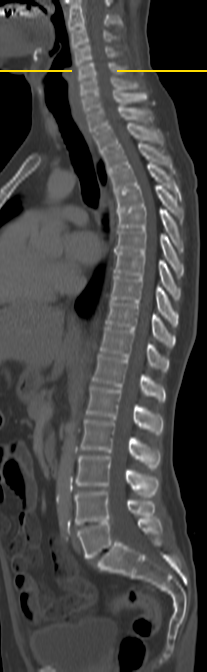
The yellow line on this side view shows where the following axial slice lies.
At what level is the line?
The line runs through the body of C5.
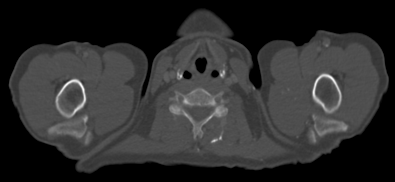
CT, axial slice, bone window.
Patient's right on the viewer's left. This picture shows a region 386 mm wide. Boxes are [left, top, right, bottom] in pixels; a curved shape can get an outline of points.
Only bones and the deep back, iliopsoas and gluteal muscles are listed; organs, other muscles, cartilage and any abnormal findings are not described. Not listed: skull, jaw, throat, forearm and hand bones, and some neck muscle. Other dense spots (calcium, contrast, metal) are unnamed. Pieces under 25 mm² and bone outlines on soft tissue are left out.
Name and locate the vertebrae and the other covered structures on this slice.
The C5 vertebra is at [170, 88, 223, 106] and outline 171,105 184,110 196,122 206,119 216,108 227,108 227,112 219,117 213,115 201,125 203,135 201,137 196,135 194,138 193,124 190,119 183,113 171,112 and [220, 99, 227, 103]. The left clavicle is at [309, 130, 315, 141]. Right clavicle: [85, 132, 90, 142]. Left humerus at [312, 73, 342, 116]. Right humerus at [54, 78, 86, 120]. The left scapula is at [314, 114, 347, 135]. Right scapula at [48, 114, 86, 137].